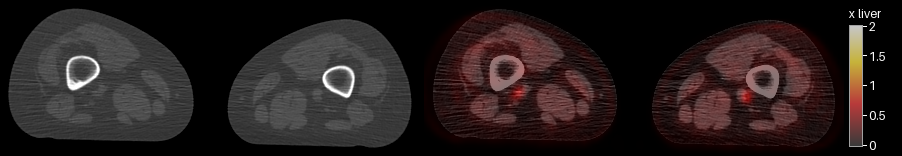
FDG PET/CT, transverse slice (bone window); left: CT; right: fused PET/CT.
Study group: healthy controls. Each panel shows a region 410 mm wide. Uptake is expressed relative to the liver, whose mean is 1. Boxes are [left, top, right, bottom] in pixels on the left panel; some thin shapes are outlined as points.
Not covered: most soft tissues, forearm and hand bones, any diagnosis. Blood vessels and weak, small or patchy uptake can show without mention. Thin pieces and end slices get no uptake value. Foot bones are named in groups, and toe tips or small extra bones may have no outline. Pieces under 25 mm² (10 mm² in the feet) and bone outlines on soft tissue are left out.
The slice passes through the thighs.
[{"structure": "left femur", "location": "[322, 65, 354, 97]", "uptake": "about 0.1 x liver"}, {"structure": "right femur", "location": "[66, 55, 99, 90]", "uptake": "about 0.2 x liver"}]